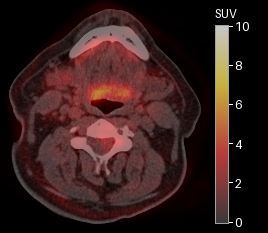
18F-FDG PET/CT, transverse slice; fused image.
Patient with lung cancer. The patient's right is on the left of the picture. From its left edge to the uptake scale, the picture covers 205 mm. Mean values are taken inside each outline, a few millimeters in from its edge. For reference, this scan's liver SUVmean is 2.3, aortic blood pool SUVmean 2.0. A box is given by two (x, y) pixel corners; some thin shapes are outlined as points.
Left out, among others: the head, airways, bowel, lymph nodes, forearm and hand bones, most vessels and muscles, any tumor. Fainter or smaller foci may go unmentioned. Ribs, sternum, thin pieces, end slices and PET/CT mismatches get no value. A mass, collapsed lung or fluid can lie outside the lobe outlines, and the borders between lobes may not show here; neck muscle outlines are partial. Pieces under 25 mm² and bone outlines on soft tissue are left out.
Level of the middle cervical spine.
Cervical vertebra outline (98, 119) (109, 122) (117, 129) (118, 135) (123, 134) (121, 129) (124, 126) (132, 133) (128, 136) (131, 146) (106, 159) (108, 174) (103, 165) (96, 172) (93, 156) (72, 145) (73, 138) (85, 138) (96, 155) (108, 153) (115, 143) (112, 135) (93, 137) (87, 134) (87, 127) and (70, 127)-(77, 132): mean SUV 2.2.
There is a focus of increased uptake at the level of the middle of the neck, near the midline, in front of the spine (SUV up to 5.8 here), at (88, 84)-(131, 102).